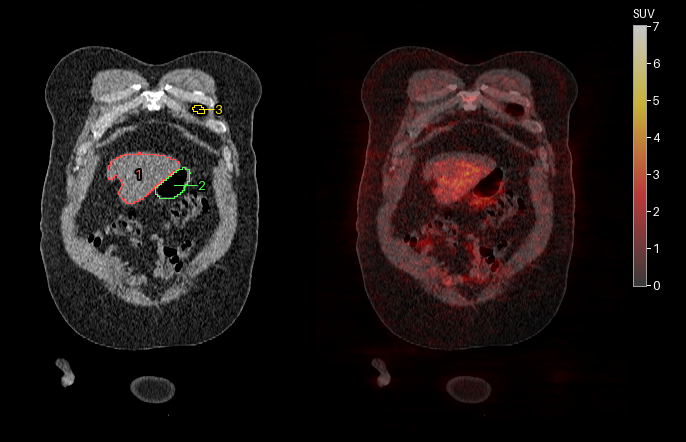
[18F]FDG PET/CT, coronal view; CT on the left, PET fused with CT on the right.
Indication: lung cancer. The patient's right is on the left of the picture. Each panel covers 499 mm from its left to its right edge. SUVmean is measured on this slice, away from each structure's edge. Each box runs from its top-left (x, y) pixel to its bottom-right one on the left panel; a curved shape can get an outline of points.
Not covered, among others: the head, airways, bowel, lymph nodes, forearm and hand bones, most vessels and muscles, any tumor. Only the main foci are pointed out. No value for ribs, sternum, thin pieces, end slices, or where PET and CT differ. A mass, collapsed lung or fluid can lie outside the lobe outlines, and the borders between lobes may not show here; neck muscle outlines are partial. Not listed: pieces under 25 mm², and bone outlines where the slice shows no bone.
The plane lies in the front part of the trunk.
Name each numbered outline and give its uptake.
1: liver, mean SUV 1.9
2: stomach with its contents, mean SUV 0.6
3: upper lobe of the left lung
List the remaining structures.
Sternum: (143, 90) to (163, 109)
Left ribs: (211, 101) to (213, 106) and (221, 124) to (224, 130)